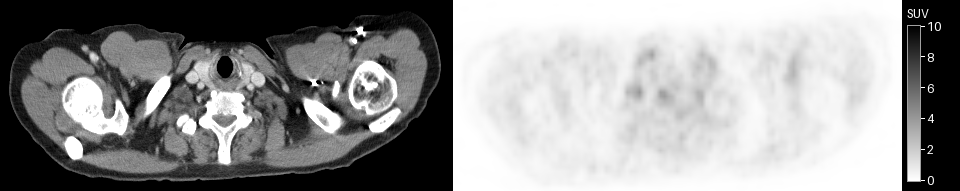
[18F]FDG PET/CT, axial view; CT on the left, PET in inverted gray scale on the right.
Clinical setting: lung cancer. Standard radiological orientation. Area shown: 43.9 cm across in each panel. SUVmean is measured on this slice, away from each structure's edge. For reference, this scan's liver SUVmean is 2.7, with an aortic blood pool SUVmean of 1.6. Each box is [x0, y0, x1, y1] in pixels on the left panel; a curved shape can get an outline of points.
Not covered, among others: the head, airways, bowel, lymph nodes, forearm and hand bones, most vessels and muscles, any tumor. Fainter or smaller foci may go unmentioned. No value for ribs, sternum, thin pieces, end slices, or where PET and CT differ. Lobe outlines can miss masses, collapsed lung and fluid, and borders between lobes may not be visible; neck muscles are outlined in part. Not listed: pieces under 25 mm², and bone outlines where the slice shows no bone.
Level of the lower cervical spine.
Left lobe of the thyroid at [240, 63, 253, 85]. Right lobe of the thyroid at [194, 61, 212, 86]. Left paraspinal muscles (part) [233, 128, 260, 157]: mean SUV 1.2. Right paraspinal muscles (part), [190, 132, 215, 157], mean SUV 1.4. Left clavicle, [303, 98, 341, 131], mean SUV 0.7. Right clavicle [147, 75, 170, 111]: mean SUV 0.8. Left humerus [348, 60, 396, 115]: mean SUV 0.5. Right humerus [63, 78, 102, 121]: mean SUV 0.6. Left scapula, [370, 108, 400, 132] and [331, 81, 339, 99], mean SUV 0.4. The right scapula is at [77, 102, 127, 134] and [65, 137, 82, 159], mean SUV 0.8. The vertebrae (parts of two levels) are at outline 212,92 238,93 243,96 240,103 244,115 255,110 260,113 260,117 253,117 232,136 227,163 219,161 218,135 211,127 199,124 199,119 207,112 205,105 212,100 and [182, 119, 195, 134], mean SUV 1.9. Right rib: [178, 115, 186, 124].